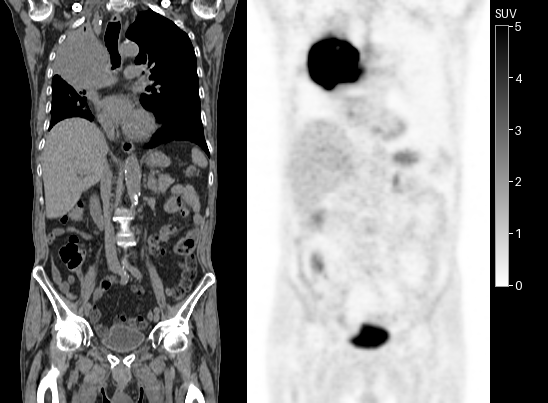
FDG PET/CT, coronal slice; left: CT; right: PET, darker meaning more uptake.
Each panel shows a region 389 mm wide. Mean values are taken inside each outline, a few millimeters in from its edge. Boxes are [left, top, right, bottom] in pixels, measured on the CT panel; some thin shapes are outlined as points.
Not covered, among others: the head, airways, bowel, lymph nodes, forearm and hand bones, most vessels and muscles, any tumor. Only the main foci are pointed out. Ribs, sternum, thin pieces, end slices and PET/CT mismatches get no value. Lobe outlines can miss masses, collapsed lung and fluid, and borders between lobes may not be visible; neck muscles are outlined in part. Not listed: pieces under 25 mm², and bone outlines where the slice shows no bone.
The plane lies in the middle of the trunk.
| Structure | Location | Uptake |
|---|---|---|
| left adrenal gland | [146, 169, 155, 192] | - |
| urinary bladder | [96, 324, 143, 350] | peak above SUV 5, the top of the scale |
| liver | [42, 118, 108, 216] | SUVmean 1.1 |
| left lower lobe | [146, 107, 208, 155] | SUVmean 0.2 |
| right lower lobe | [49, 107, 73, 128] | - |
| right middle lobe | [52, 86, 92, 119] | SUVmean 0.2 |
| left upper lobe | [126, 11, 199, 115] | SUVmean 0.2 |
| pancreas | [158, 174, 173, 192] | SUVmean 0.9 |
| spleen | [191, 148, 206, 166] | SUVmean 0.8 |
| stomach | [143, 150, 171, 166] | SUVmean 2.1 |
| myocardium | [123, 109, 157, 140] | SUVmean 1.1 |
| left atrium | [99, 94, 135, 125] | SUVmean 0.9 |
| right atrium | [96, 112, 111, 126] | SUVmean 1.0 |
| left ventricle | [125, 112, 148, 132] | SUVmean 0.9 |
| aorta | [125, 156, 140, 209] and [119, 43, 138, 55] | SUVmean 0.9 |
| left common iliac artery | [127, 264, 140, 278] | - |
| left iliac artery | [153, 307, 158, 312] | - |
| right common iliac artery | [121, 268, 128, 282] | - |
| right iliac artery | [86, 304, 91, 306] | - |
| left external iliac vein | [153, 313, 158, 321] | - |
| right iliac vein | [84, 306, 89, 316] | - |
| inferior vena cava | [100, 161, 117, 261] and [104, 127, 114, 140] | SUVmean 0.7 |
| pulmonary artery | [90, 75, 116, 87] and [123, 66, 138, 78] | SUVmean 1.2 |
| left gluteus medius | [205, 292, 214, 335] | SUVmean 0.6 |
| right gluteus medius | [25, 294, 39, 336] | SUVmean 0.6 |
| left gluteus minimus | [192, 296, 204, 338] | SUVmean 0.6 |
| right gluteus minimus | [40, 287, 51, 336] | SUVmean 0.5 |
| left iliopsoas | outline 151,270 157,276 164,294 164,301 168,306 183,300 183,305 168,320 162,318 158,300 156,299 156,292 154,291 153,279 151,278 and [177, 349, 191, 372] | SUVmean 0.6 |
| right iliopsoas | outline 90,268 94,272 94,284 83,302 80,316 74,316 64,305 57,292 67,300 75,302 80,295 82,281 and [56, 354, 65, 370] | SUVmean 0.6 |
| left ilium and acetabulum | outline 209,272 213,274 214,280 210,286 207,286 199,294 186,321 186,329 183,331 182,329 180,331 173,329 167,336 163,336 157,346 153,348 153,345 148,340 151,330 158,322 173,319 186,303 186,300 198,288 205,274 | SUVmean 0.7 |
| left pubic bone | [123, 352, 134, 366] | - |
| right ilium and acetabulum | outline 35,266 41,266 49,286 73,316 81,317 89,324 92,340 88,346 83,344 83,337 81,336 80,340 78,334 72,329 60,329 57,327 57,315 48,294 32,275 | SUVmean 0.8 |
| right pubic bone | [107, 354, 118, 366] | - |
| left clavicle | [161, 0, 169, 6] | - |
| right clavicle | [73, 2, 80, 12] | - |
| left femur | [164, 330, 186, 351] and [185, 384, 204, 402] | SUVmean 0.4 |
| right femur | [37, 366, 58, 402] and [56, 326, 80, 351] | SUVmean 0.4 |
| left humerus | [192, 0, 219, 18] | SUVmean 0.2 |
| right humerus | [28, 0, 51, 20] | SUVmean 0.3 |
| vertebrae (parts of four levels) | [109, 0, 120, 1] and [111, 2, 126, 10] and [113, 217, 128, 235] and [118, 242, 134, 245] | - |
| right ribs | [73, 19, 83, 27] and [59, 36, 64, 42] and [50, 52, 54, 59] and [48, 69, 51, 78] and [46, 86, 50, 95] and [45, 103, 49, 113] and [43, 122, 48, 130] and [39, 139, 44, 149] and [37, 165, 40, 175] and [40, 197, 42, 201] | - |
| left ribs | [151, 6, 164, 16] and [174, 21, 183, 27] and [188, 32, 193, 38] and [195, 47, 199, 57] and [197, 67, 200, 76] and [198, 88, 204, 98] and [200, 112, 205, 125] and [206, 141, 211, 153] and [209, 172, 211, 185] | - |
Increased uptake in or close to the urinary bladder lies at [105, 324, 139, 346]; peak above SUV 5, the top of the scale.
Increased uptake in the chest, right of the midline, next to the pulmonary artery covers [59, 32, 118, 91] (peak above SUV 5, the top of the scale).